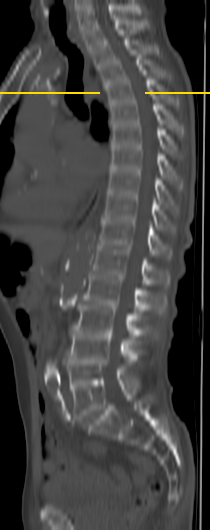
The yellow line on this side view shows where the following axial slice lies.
The line crosses the T5 vertebral body.
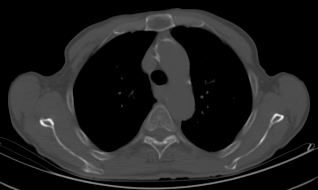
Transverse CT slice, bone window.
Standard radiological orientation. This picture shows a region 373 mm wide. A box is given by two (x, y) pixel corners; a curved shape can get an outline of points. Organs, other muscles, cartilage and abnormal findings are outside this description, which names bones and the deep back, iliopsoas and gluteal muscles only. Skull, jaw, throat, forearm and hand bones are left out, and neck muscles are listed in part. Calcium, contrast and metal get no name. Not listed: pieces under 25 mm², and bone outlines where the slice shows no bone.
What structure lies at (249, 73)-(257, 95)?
Left 3rd rib.
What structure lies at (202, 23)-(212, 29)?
Left 2nd rib.
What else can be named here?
T5 vertebra: (146, 105)-(173, 130) and (144, 137)-(178, 156)
Left 6th rib: (177, 133)-(188, 144)
Right 5th rib: (92, 151)-(110, 159)
Right 2nd rib: (101, 30)-(117, 45)
Sternum: (145, 14)-(174, 31)
Right 3rd rib: (67, 92)-(73, 112)
Right 4th rib: (76, 130)-(88, 144)
Right scapula: outline (42, 118) (51, 118) (59, 140) (72, 152) (102, 171) (98, 173) (84, 170) (82, 161) (58, 142) (51, 128) (40, 123)
Left deep back muscles: (164, 147)-(189, 163)
Left 4th rib: (244, 112)-(255, 132)
Left 5th rib: (219, 142)-(238, 157)
Right deep back muscles: (131, 146)-(156, 163)
Left scapula: outline (275, 113) (281, 114) (283, 117) (270, 126) (261, 144) (240, 157) (234, 168) (227, 168) (225, 166) (256, 145)